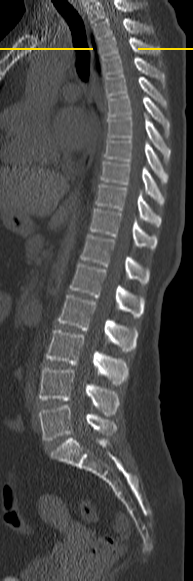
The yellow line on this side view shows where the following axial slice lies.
The slice is at T3.
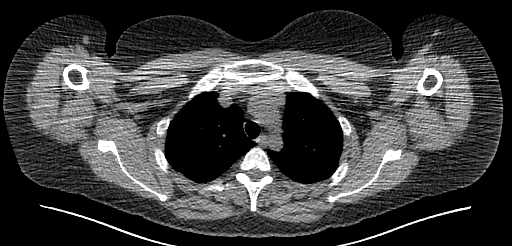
CT, axial slice, soft-tissue window.
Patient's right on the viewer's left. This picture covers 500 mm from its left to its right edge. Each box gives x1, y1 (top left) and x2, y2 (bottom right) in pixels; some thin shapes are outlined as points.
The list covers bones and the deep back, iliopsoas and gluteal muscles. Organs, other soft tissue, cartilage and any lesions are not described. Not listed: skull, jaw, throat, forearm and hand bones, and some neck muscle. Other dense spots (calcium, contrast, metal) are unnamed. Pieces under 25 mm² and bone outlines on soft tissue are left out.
T3: x1=241 y1=149 x2=270 y2=169 and outline 237,177 247,178 251,183 259,183 261,180 271,178 270,182 257,192 254,211 251,209 251,195 248,187. Part of T4: x1=237 y1=173 x2=247 y2=177 and x1=226 y1=184 x2=233 y2=188. Left rib 1: x1=295 y1=75 x2=316 y2=94. Left rib 2: x1=338 y1=116 x2=350 y2=132. Left rib 3 at x1=332 y1=163 x2=347 y2=185. The right rib 1 is at x1=191 y1=73 x2=214 y2=95. The right rib 2 is at x1=157 y1=118 x2=168 y2=132. Right rib 3 at x1=155 y1=150 x2=165 y2=168. Right rib 4 at x1=204 y1=183 x2=222 y2=189. The sternum is at x1=223 y1=59 x2=282 y2=84. The left clavicle is at x1=274 y1=83 x2=280 y2=88. The left humerus is at x1=417 y1=68 x2=442 y2=95. Right humerus: x1=63 y1=64 x2=88 y2=90. Left scapula at outline 389,149 399,150 400,155 397,159 387,161 373,181 356,192 340,196 333,201 329,200 330,196 350,192 366,184 375,175. The right scapula is at outline 100,140 111,140 125,170 148,188 166,197 163,200 160,199 129,177 112,152 99,149. The left paraspinal muscles are at x1=260 y1=187 x2=290 y2=209. Right paraspinal muscles: x1=215 y1=186 x2=248 y2=208.